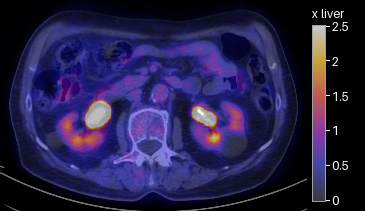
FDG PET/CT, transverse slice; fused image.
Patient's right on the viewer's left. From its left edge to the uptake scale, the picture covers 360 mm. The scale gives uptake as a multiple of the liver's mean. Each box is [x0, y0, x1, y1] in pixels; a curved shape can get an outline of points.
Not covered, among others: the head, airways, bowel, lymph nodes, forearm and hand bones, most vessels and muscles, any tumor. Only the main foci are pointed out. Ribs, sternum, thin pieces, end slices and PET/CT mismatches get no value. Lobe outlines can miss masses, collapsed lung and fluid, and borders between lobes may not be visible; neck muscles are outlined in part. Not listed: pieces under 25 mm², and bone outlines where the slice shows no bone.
Abdominal level.
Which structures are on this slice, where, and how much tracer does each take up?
| Structure | Location | Uptake |
|---|---|---|
| left kidney | [189, 102, 246, 153] | about 0.8 x liver |
| right kidney | [56, 112, 103, 149] | about 1.3 x liver |
| pancreas | [112, 75, 141, 93] | about 0.7 x liver |
| aorta | [151, 84, 167, 101] | about 0.8 x liver |
| IVC | [127, 89, 141, 100] | - |
| left paraspinal muscles | [158, 161, 210, 188] | about 0.4 x liver |
| right paraspinal muscles | [91, 165, 146, 189] | about 0.5 x liver |
| left psoas muscle | [173, 120, 180, 146] | - |
| right psoas muscle | [116, 121, 127, 149] | - |
| vertebrae (parts of two levels) | [114, 109, 179, 165] and [156, 157, 163, 164] | about 0.7 x liver |
| right ribs | [26, 96, 31, 111] and [36, 138, 47, 150] | - |
| left ribs | [270, 64, 275, 69] and [276, 95, 280, 109] and [260, 141, 271, 150] | - |
On PET there is increased uptake at [192, 107, 216, 126] and [211, 135, 218, 140], in or next to the left kidney (brightest of these: peak above the display maximum of 2.5 x liver).
There is also increased uptake at [85, 101, 110, 128] (peak above the display maximum of 2.5 x liver).